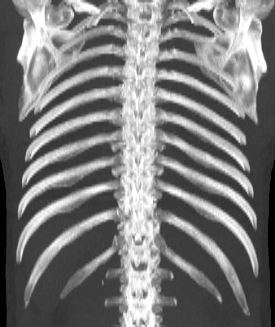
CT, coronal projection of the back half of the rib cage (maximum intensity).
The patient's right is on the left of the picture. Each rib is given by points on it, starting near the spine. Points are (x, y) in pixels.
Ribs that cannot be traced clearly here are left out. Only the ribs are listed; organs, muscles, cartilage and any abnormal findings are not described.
Right 1st rib: (115, 4) (94, 21)
Right 2nd rib: (115, 15)
Right 3rd rib: (115, 30) (93, 33)
Right 4th rib: (113, 49) (91, 54)
Right 5th rib: (110, 70) (89, 74) (67, 84)
Right 6th rib: (109, 92) (88, 97) (67, 106)
Right 7th rib: (109, 115) (88, 118) (67, 127)
Right 8th rib: (109, 138) (88, 143) (67, 152)
Right 9th rib: (109, 161) (88, 168) (67, 178)
Right 10th rib: (108, 186) (88, 193) (67, 204)
Right 11th rib: (109, 214) (88, 223) (68, 235)
Right 12th rib: (110, 252) (90, 267) (69, 285)
Left 1st rib: (173, 4) (193, 13)
Left 2nd rib: (174, 18) (215, 30)
Left 3rd rib: (173, 32) (193, 38)
Left 4th rib: (171, 53) (191, 59)
Left 5th rib: (168, 74) (189, 81) (209, 91)
Left 6th rib: (167, 96) (188, 103) (209, 115)
Left 7th rib: (167, 115) (188, 124) (209, 137)
Left 8th rib: (167, 137) (188, 149) (209, 161)
Left 9th rib: (167, 161) (188, 173) (208, 185)
Left 10th rib: (167, 187) (188, 198) (209, 211)
Left 11th rib: (168, 217) (189, 229) (210, 246)
Left 12th rib: (169, 254) (190, 270) (211, 287)